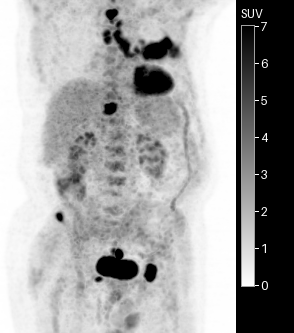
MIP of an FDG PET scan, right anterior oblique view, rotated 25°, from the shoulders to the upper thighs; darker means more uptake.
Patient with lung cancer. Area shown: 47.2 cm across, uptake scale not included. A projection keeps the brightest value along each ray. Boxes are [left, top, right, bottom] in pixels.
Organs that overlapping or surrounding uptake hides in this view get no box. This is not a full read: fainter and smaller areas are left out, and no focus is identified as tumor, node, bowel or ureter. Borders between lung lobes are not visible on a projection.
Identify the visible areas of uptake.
[{"structure": "heart", "location": "[98, 58, 176, 98]", "uptake": "peak above SUV 7, the top of the scale"}, {"structure": "liver", "location": "[41, 77, 144, 171]", "uptake": "projected value about SUV 2.7"}, {"structure": "right kidney", "location": "[61, 128, 101, 180]", "uptake": "peak SUV 5.8 in this picture"}, {"structure": "left kidney", "location": "[131, 131, 171, 183]", "uptake": "peak SUV 5.3 in this picture"}, {"structure": "urinary bladder", "location": "[93, 247, 140, 285]", "uptake": "peak above SUV 7, the top of the scale"}]
Increased uptake in the chest, left of the midline covers [111, 19, 182, 63] (peak above SUV 7, the top of the scale). There is a focus of increased uptake over the left hip bone (peak above SUV 7, the top of the scale), at [142, 262, 157, 282]. There is a focus of increased uptake over the right clavicle (peak above SUV 7, the top of the scale), at [103, 7, 119, 25]. Focal uptake over the spine, at [101, 101, 118, 116]: peak above SUV 7, the top of the scale. There is a focus of increased uptake over the right hip bone (peak above SUV 7, the top of the scale), at [54, 212, 64, 222]. A focus of increased uptake lies in the chest, right of the midline, at [100, 28, 112, 45]; peak above SUV 7, the top of the scale.
Further increased uptake at [56, 179, 70, 194], [70, 171, 81, 185], [114, 247, 124, 259], [94, 275, 103, 282] and [78, 185, 85, 194] (highest among them: peak above SUV 7, the top of the scale) lies outside the named organs, though on this projection it may overlap them.